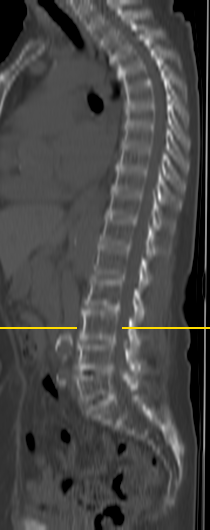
Sagittal CT along the spine; the yellow line, broken over the vertebra, marks the level of the next picture.
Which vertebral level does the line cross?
Level: L3.
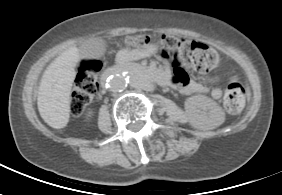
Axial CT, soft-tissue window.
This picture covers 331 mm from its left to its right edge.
Cross-sectional areas at the third lumbar vertebra:
Skeletal muscle: 107 cm², mean density 6 HU
Subcutaneous fat: 166 cm², mean density -90 HU
Visceral fat: 56 cm²